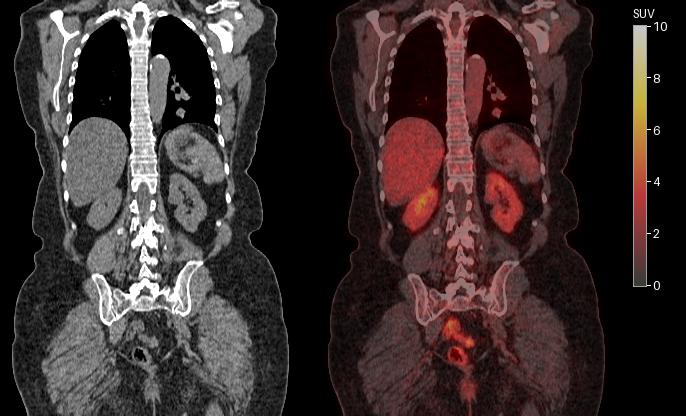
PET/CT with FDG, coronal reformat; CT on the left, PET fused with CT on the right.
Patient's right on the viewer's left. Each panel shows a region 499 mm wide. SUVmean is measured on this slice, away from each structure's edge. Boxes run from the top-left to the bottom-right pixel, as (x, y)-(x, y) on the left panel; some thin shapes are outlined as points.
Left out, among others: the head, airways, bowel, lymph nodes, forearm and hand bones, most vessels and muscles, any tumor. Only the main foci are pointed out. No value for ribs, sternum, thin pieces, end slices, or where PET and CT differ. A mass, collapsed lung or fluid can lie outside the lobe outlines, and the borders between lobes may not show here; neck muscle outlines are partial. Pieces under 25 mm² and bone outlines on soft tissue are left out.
The plane lies in the back part of the trunk.
Structures:
- Left kidney: (168, 172)-(205, 231); SUVmean about 3.2, above the liver
- Right kidney: (86, 187)-(121, 229); SUVmean about 3.7, above the liver
- Liver: (65, 118)-(126, 205); SUVmean about 2.6
- Left lower lobe: (159, 69)-(215, 138); SUVmean about 0.7, well below the liver
- Right lower lobe: (69, 56)-(129, 138); SUVmean about 0.6, well below the liver
- Left upper lobe: (152, 17)-(211, 76); SUVmean about 0.5, well below the liver
- Right upper lobe: (79, 21)-(128, 68); SUVmean about 0.5, well below the liver
- Pancreas: (193, 172)-(196, 175)
- Spleen: (165, 127)-(223, 183); SUVmean about 1.7, below the liver
- Stomach: (178, 137)-(187, 145) and (185, 127)-(189, 128)
- Aorta: (149, 56)-(170, 123); SUVmean about 1.9, below the liver
- Left deep back muscles: (153, 249)-(167, 259) and (146, 0)-(158, 6)
- Right deep back muscles: (115, 247)-(135, 282) and (118, 0)-(134, 10); SUVmean about 0.9
- Left gluteus maximus: (195, 296)-(250, 404); SUVmean about 0.7
- Right gluteus maximus: (49, 302)-(116, 415); SUVmean about 0.6
- Left gluteus medius: (190, 268)-(212, 306); SUVmean about 0.7
- Right gluteus medius: (83, 279)-(98, 308); SUVmean about 0.8
- Left ilium: (172, 260)-(201, 316); SUVmean about 1.4
- Right ilium: (92, 274)-(115, 325); SUVmean about 1.3
- Sacrum: (112, 281)-(175, 319); SUVmean about 1.3
- Left clavicle: (206, 0)-(223, 12); SUVmean about 0.9
- Left humerus: (233, 9)-(240, 20)
- Left scapula: (208, 19)-(232, 53) and (223, 0)-(237, 10); SUVmean about 1.0
- Right scapula: outline (57, 9) (59, 9) (59, 10) (61, 11) (62, 13) (62, 16) (61, 17) (61, 21) (62, 22) (62, 25) (65, 31) (66, 32) (78, 32) (78, 33) (77, 33) (76, 35) (73, 36) (72, 38) (69, 38) (68, 39) (67, 42) (65, 43) (65, 46) (62, 52) (62, 65) (61, 66) (61, 78) (59, 82) (59, 85) (57, 88) (57, 104) (58, 105) (58, 108) (57, 110) (56, 110) (54, 106) (54, 101) (53, 100) (53, 92) (54, 91) (54, 86) (56, 82) (58, 80) (58, 77) (59, 76) (59, 73) (60, 72) (60, 66) (61, 65) (61, 62) (62, 61) (62, 47) (63, 46) (63, 41) (64, 40) (61, 32) (59, 31) (55, 22) (53, 20) (52, 20) (51, 18) (51, 13) (53, 13) (54, 11) (56, 11); SUVmean about 1.0
- Vertebrae (parts of 17 levels): (132, 2)-(147, 12) and (117, 9)-(135, 23) and (143, 9)-(156, 20) and (129, 22)-(134, 38) and (141, 22)-(148, 38) and (130, 39)-(147, 53) and (130, 54)-(147, 66) and (131, 67)-(146, 81) and (130, 82)-(146, 95) and (130, 96)-(148, 110) and (129, 111)-(151, 125) and (130, 126)-(154, 140) and (130, 142)-(156, 156) and (130, 159)-(156, 175) and (131, 178)-(140, 190) and (144, 178)-(156, 192) and (129, 201)-(137, 213) and (150, 201)-(154, 209) and outline (151, 215) (153, 215) (154, 222) (157, 225) (162, 225) (162, 231) (152, 229) (150, 232) (152, 239) (144, 239) (143, 237) (142, 241) (133, 243) (141, 227) (149, 228) (149, 217) and (136, 217)-(138, 224) and (129, 217)-(135, 231) and (117, 229)-(121, 231) and (154, 236)-(156, 248) and (140, 245)-(153, 261) and (139, 264)-(153, 276); SUVmean about 1.9
- Right ribs: (96, 11)-(116, 21) and (121, 24)-(126, 29) and (82, 34)-(88, 42) and (127, 39)-(130, 46) and (74, 49)-(79, 55) and (72, 62)-(76, 70) and (69, 77)-(74, 87) and (68, 94)-(72, 102) and (66, 112)-(71, 123) and (63, 137)-(67, 145) and (62, 159)-(64, 171) and (65, 191)-(67, 200) and (72, 223)-(75, 228)
- Left ribs: (157, 11)-(167, 16) and (182, 19)-(194, 29) and (149, 26)-(152, 29) and (200, 36)-(205, 42) and (148, 39)-(150, 46) and (207, 47)-(212, 55) and (211, 62)-(215, 70) and (214, 79)-(218, 87) and (216, 96)-(220, 104) and (214, 114)-(218, 125) and (218, 135)-(223, 145) and (225, 163)-(228, 173) and (226, 193)-(229, 201) and (216, 219)-(219, 224)
On PET there is increased uptake at (182, 182)-(186, 186), in or next to the left kidney (peak SUV 4.7 in this picture). Increased uptake in or close to the right kidney lies at (97, 187)-(117, 213); peak SUV 5.9 in this picture.
There is increased uptake outside the named organs at (129, 319)-(138, 331), (134, 330)-(138, 334) and (141, 349)-(143, 353) (highest among them: peak SUV 5.3 in this picture). Uptake is also increased at (149, 339)-(155, 344) (peak SUV 5.2 in this picture).